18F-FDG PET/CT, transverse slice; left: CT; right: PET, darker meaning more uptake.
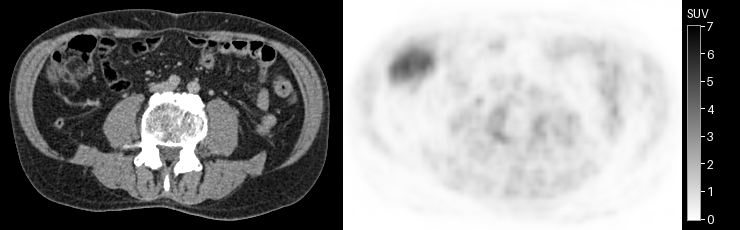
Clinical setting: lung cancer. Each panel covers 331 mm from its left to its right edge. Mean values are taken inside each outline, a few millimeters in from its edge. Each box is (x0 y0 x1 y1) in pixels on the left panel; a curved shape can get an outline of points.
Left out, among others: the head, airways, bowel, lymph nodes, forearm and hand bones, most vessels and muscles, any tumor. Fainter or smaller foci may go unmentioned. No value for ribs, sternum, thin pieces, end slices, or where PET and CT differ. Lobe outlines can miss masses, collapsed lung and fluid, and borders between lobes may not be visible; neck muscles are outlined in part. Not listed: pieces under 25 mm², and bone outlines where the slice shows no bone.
Abdomen.
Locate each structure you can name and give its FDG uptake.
Outlined structures:
Left common iliac artery: (188 81 199 93)
Right common iliac artery: (168 75 179 86)
Right common iliac vein: (157 84 165 89)
Left paraspinal muscles: (176 163 239 202); mean SUV 1.1
Right paraspinal muscles: (96 157 161 199); mean SUV 0.9
Left psoas muscle: (206 100 236 153); mean SUV 1.4
Right psoas muscle: (106 97 139 143); mean SUV 1.2
Vertebrae (parts of two levels): (123 94 205 169) and (145 157 159 168) and (176 160 190 173) and (165 180 168 190); mean SUV 1.4
There is increased uptake outside the named organs at (52 58 85 72) (SUV up to 4.7 here).